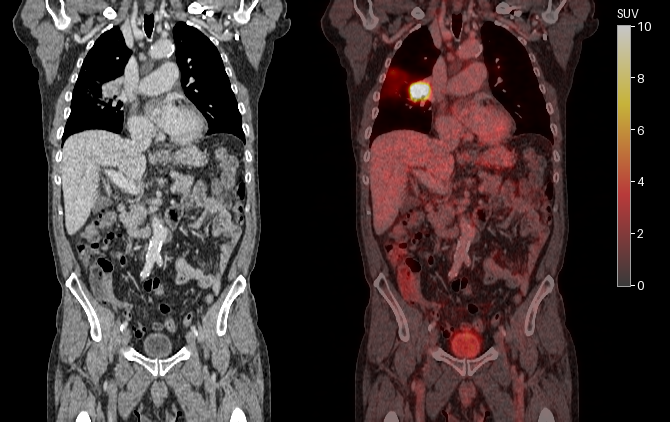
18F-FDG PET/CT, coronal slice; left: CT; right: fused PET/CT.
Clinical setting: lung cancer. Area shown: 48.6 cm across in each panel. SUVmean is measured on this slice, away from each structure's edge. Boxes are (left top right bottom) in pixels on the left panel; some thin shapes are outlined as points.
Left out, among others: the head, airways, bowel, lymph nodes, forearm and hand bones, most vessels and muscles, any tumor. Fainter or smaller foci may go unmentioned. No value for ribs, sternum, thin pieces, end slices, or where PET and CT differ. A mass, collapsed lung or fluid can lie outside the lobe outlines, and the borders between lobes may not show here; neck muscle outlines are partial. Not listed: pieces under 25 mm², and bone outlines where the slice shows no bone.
The plane lies in the middle of the trunk.
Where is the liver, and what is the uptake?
At (62 131 145 233); SUVmean 2.2.
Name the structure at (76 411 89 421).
Right femur, SUVmean 0.6.
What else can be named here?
Left humerus: (233 0 257 23); SUVmean 0.4
Right pubic bone: outline 130,347 145,358 155,360 156,374 154,376 138,361 127,359 121,353 121,349 127,351; SUVmean 1.1
Left ilium: outline 239,274 244,278 244,288 242,292 237,293 232,298 225,317 225,331 222,335 217,335 217,317 219,316 220,308 228,295 231,285; SUVmean 0.9
Urinary bladder: (143 334 171 357); peak SUV 4.2 in this picture
Right gluteus minimus: (73 296 87 342); SUVmean 0.6
Left upper lobe: (173 23 241 127); SUVmean 0.4, well below the liver
Pancreas: (170 173 193 192) and (127 204 145 224); SUVmean 1.4, below the liver
Right humerus: (46 0 69 29); SUVmean 0.5
Right gluteus medius: (59 306 75 350); SUVmean 0.6
Inferior vena cava: (130 133 150 153); SUVmean 1.9, similar to the liver
Right external iliac or femoral vein: (121 328 129 344); SUVmean 1.2, below the liver
Left ventricle: (167 111 194 136); SUVmean 2.3, similar to the liver
Right atrium: (128 114 154 138); SUVmean 2.0, similar to the liver
Left ribs: (186 21 199 29) and (210 38 218 44) and (220 54 225 61) and (225 68 230 76) and (231 84 236 93) and (238 103 244 113) and (243 124 247 134) and (245 150 250 160) and (245 173 249 181)
Right iliopsoas: outline 84,289 95,300 108,308 117,321 117,338 116,340 111,340 106,346 104,344 102,326 and (86 358 106 380); SUVmean 0.7
Left gluteus minimus: (228 300 240 342); SUVmean 0.6
Right external iliac artery: (121 321 126 329)
Right upper lobe: (82 26 130 76); SUVmean 0.5, well below the liver
Left lower lobe: (207 126 244 142)
Left atrium: (145 99 178 130); SUVmean 2.0, similar to the liver
Stomach: (158 146 206 166); SUVmean 2.2, similar to the liver
Myocardium: outline 182,105 191,105 199,111 203,118 203,128 193,142 175,143 167,138 167,133 175,137 185,137 195,127 193,116 183,110 179,110; SUVmean 1.9, similar to the liver
Aorta: (148 214 166 254) and (150 39 172 57); SUVmean 1.7, below the liver
Right lower lobe: (62 116 122 142); SUVmean 0.6, well below the liver
Left femur: (230 407 245 421); SUVmean 0.4
Right thyroid lobe: (137 17 141 23)
Gallbladder: (92 197 110 213); SUVmean 1.3, below the liver
Left iliopsoas: (198 287 229 372); SUVmean 0.8
Right ilium: outline 71,272 77,276 79,286 95,313 100,328 99,340 94,340 90,335 88,315 78,298 66,286 66,281; SUVmean 0.9
Left external iliac artery: (191 324 197 335)
Left clavicle: (188 2 202 14); SUVmean 0.5
Right middle lobe: (69 101 122 123); SUVmean 0.5, well below the liver
Right clavicle: (104 8 114 18); SUVmean 0.4
Left external iliac or femoral vein: (186 330 195 346); SUVmean 1.1, below the liver
Portal and splenic vein: (103 169 138 192) and (170 186 175 192) and (95 167 99 170); SUVmean 1.8, below the liver
Pulmonary artery: (137 64 177 95); SUVmean 1.9, similar to the liver
Right common iliac artery: (140 255 154 278); SUVmean 1.5, below the liver
Left common iliac artery: (155 255 162 265)
Left gluteus medius: (236 300 252 338); SUVmean 0.6
Right ribs: (102 24 111 33) and (87 41 92 48) and (78 58 82 67) and (71 75 77 82) and (65 92 70 100) and (64 109 69 117) and (57 128 62 138) and (56 150 61 160) and (55 176 59 183)
Left thyroid lobe: (154 11 158 20)
Left pubic bone: outline 183,347 189,351 188,357 179,359 161,376 159,374 159,360 173,356; SUVmean 1.1
On PET there is increased uptake at (156 334 161 338) and (162 345 164 348), in or next to the urinary bladder (highest among them: peak SUV 4.2 in this picture).
Focal uptake in the chest, right of the midline, at (98 79 124 104): peak above SUV 10, the top of the scale. Focal uptake in the right lung field, in or next to the right upper lobe, at (79 69 97 91): peak SUV 4.3 in this picture.